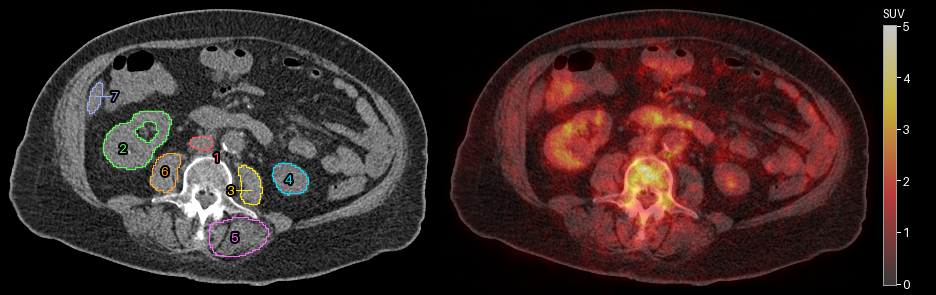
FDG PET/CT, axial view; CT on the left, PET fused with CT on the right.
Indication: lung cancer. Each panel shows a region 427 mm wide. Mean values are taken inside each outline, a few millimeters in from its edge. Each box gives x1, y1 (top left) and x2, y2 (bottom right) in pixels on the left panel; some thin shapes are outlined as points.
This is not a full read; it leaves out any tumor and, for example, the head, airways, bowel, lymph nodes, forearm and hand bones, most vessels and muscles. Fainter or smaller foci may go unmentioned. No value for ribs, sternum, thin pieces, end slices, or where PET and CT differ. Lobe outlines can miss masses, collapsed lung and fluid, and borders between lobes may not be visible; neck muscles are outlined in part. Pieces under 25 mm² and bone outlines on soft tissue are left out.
Abdomen.
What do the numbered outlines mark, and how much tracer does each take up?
1: IVC, mean SUV 1.6
2: right kidney, mean SUV 2.1
3: left psoas muscle, mean SUV 0.8
4: left kidney
5: left paraspinal muscles, mean SUV 0.9
6: right psoas muscle, mean SUV 1.2
7: liver
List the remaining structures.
Aorta: x1=221 y1=130 x2=243 y2=152; mean SUV 1.6
Right paraspinal muscles: x1=127 y1=207 x2=195 y2=250; mean SUV 0.9
Vertebrae (parts of two levels): outline 200,157 214,157 225,163 231,174 229,196 235,204 252,211 255,216 224,209 220,215 210,212 203,224 194,207 184,210 171,201 152,201 153,197 180,193 184,187 184,171 and x1=189 y1=208 x2=195 y2=216; mean SUV 3.0